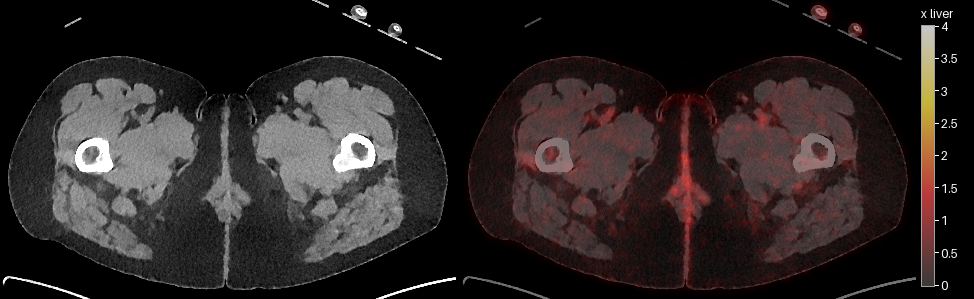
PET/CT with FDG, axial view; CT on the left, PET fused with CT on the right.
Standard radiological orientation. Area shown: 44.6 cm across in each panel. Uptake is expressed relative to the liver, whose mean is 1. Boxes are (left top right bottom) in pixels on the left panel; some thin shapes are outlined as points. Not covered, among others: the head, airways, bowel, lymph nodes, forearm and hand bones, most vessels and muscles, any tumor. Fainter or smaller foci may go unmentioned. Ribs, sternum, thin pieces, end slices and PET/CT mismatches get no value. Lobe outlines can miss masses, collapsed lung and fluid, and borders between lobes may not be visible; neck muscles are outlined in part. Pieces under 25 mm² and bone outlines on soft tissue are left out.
Upper thighs.
Left gluteus maximus, (312 181 397 255), mean uptake 0.2 times the liver's. Right gluteus maximus, (55 182 144 255), mean uptake 0.2 times the liver's. Left femur, (334 132 375 171), mean uptake 0.3 times the liver's. Right femur, (74 137 112 171), mean uptake 0.3 times the liver's.